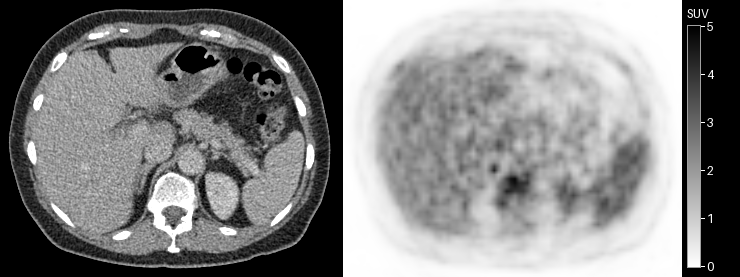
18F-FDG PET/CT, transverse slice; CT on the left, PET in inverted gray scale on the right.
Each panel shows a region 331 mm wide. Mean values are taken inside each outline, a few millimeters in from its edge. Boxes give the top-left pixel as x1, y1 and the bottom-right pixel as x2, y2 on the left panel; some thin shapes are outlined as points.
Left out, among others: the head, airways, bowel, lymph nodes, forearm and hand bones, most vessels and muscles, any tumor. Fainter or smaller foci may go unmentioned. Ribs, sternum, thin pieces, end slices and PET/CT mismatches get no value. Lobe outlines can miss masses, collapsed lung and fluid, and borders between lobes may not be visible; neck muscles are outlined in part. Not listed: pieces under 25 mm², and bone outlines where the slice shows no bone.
Abdomen.
The left adrenal gland is at x1=211 y1=149 x2=228 y2=159. Right adrenal gland at x1=135 y1=163 x2=154 y2=193. Left kidney, x1=204 y1=172 x2=239 y2=219, SUVmean 2.6. Liver x1=35 y1=43 x2=180 y2=233: SUVmean 2.2. Pancreas, outline 184,108 210,115 215,125 227,123 231,133 242,138 242,145 253,160 248,165 250,171 243,173 229,157 229,149 223,147 216,137 200,139 190,127 180,124 174,112, SUVmean 1.9. Spleen x1=243 y1=131 x2=304 y2=224: SUVmean 2.8. The stomach is at x1=157 y1=43 x2=225 y2=107, SUVmean 1.2. Aorta x1=178 y1=149 x2=203 y2=174: SUVmean 2.0. The inferior vena cava is at x1=144 y1=141 x2=171 y2=162, SUVmean 2.3. The portal and splenic vein is at x1=129 y1=121 x2=148 y2=134 and x1=249 y1=163 x2=259 y2=174 and x1=211 y1=138 x2=222 y2=148. The left deep back muscles are at x1=181 y1=223 x2=239 y2=251, SUVmean 0.7. Right deep back muscles x1=120 y1=225 x2=168 y2=250: SUVmean 0.9. The vertebrae (parts of two levels) are at x1=149 y1=172 x2=196 y2=228 and x1=157 y1=223 x2=188 y2=239 and x1=169 y1=242 x2=177 y2=251, SUVmean 3.4. Right ribs at x1=52 y1=52 x2=65 y2=70 and x1=34 y1=95 x2=42 y2=108 and x1=27 y1=141 x2=34 y2=162 and x1=51 y1=203 x2=73 y2=225 and x1=112 y1=231 x2=128 y2=239. The left ribs are at x1=274 y1=55 x2=288 y2=71 and x1=295 y1=97 x2=305 y2=114 and x1=308 y1=145 x2=313 y2=167 and x1=272 y1=203 x2=291 y2=224 and x1=221 y1=228 x2=236 y2=234.